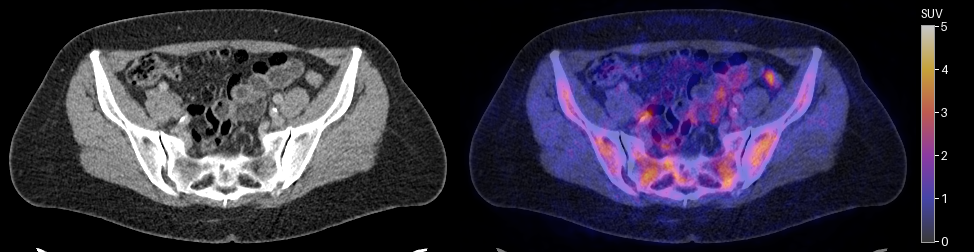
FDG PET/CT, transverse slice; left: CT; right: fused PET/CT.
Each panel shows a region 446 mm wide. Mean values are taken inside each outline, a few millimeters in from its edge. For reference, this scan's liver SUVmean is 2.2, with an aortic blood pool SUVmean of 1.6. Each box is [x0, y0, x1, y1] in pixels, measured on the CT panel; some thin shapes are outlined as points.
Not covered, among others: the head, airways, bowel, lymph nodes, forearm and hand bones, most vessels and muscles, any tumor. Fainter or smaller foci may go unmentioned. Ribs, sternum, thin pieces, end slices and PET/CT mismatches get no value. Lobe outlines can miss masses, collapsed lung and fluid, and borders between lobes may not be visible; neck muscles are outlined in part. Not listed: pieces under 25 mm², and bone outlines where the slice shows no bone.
Pelvis.
Outlined structures:
- Left iliac artery: [273, 93, 281, 103]
- Right iliac artery: [165, 85, 174, 94]
- Left iliac vein: [271, 113, 284, 125]
- Right iliac vein: [173, 107, 181, 117]
- Left deep back muscles: [244, 195, 263, 203]
- Right deep back muscles: [187, 195, 218, 205]
- Left gluteus maximus: outline 364,149 373,153 372,163 366,168 328,180 292,199 280,199 314,167; SUVmean 0.5
- Right gluteus maximus: outline 80,149 96,150 130,167 176,203 154,199 126,183 85,168 79,159; SUVmean 0.7
- Left gluteus medius: outline 371,73 380,78 386,100 383,122 376,136 366,142 345,146 313,162 317,147 330,130 361,105; SUVmean 0.9
- Right gluteus medius: outline 74,80 81,84 92,111 129,144 136,163 123,162 107,149 87,145 74,136 67,109 67,93; SUVmean 0.9
- Left gluteus minimus: outline 361,63 369,67 363,99 350,116 331,128 331,124 344,117 350,109 354,77; SUVmean 0.8
- Right gluteus minimus: outline 88,66 92,70 99,108 115,126 102,119 91,108 83,83 83,73
- Left iliopsoas: outline 345,58 349,58 346,77 335,99 320,117 312,122 296,123 280,111 280,98 293,89 303,89 312,101 330,82; SUVmean 0.8
- Right iliopsoas: [110, 78, 173, 128]; SUVmean 0.9
- Left ilium: outline 353,49 361,52 349,105 321,130 303,171 282,188 282,157 291,130 312,123 330,108 347,77; SUVmean 2.1
- Right ilium: outline 94,50 98,52 99,63 119,109 137,126 158,133 166,155 166,171 162,169 161,176 173,190 172,194 148,177 137,159 128,133 100,106 90,57; SUVmean 2.0
- Sacrum: [162, 130, 287, 205]; SUVmean 2.2